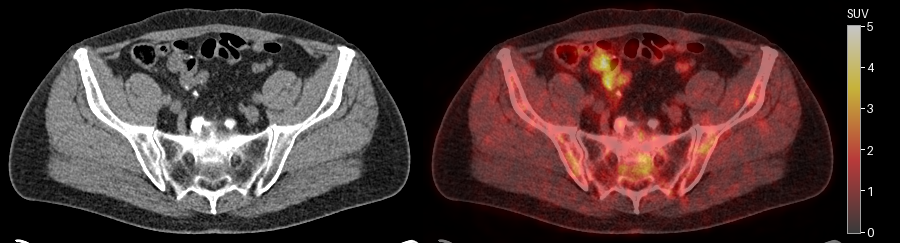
18F-FDG PET/CT, axial slice; CT on the left, PET fused with CT on the right.
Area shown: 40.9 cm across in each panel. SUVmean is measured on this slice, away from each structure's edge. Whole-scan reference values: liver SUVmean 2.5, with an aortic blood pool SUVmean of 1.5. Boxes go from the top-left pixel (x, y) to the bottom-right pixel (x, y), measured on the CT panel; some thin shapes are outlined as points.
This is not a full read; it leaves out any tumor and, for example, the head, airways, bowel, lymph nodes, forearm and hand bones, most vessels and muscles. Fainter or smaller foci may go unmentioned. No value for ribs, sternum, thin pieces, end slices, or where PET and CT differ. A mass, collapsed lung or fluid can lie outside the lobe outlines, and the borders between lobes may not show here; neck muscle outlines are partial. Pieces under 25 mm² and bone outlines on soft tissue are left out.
The slice passes through the pelvis.
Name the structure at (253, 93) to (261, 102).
Left iliac artery.
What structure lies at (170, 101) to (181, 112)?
Right iliac vein.
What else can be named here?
Right gluteus minimus: outline (71, 67) (76, 67) (90, 108) (115, 132) (83, 119) (68, 89) (66, 78); mean SUV 1.0
Right iliac bone: outline (79, 49) (87, 52) (88, 65) (105, 103) (129, 123) (152, 127) (164, 188) (160, 189) (145, 173) (128, 138) (103, 122) (89, 105) (82, 72) (74, 57); mean SUV 1.7
Right gluteus maximus: (48, 155) to (169, 211); mean SUV 0.7
Right iliopsoas muscle: (94, 63) to (161, 123); mean SUV 1.0
Right paraspinal muscles: (177, 194) to (207, 213); mean SUV 0.8
Left gluteus minimus: outline (351, 69) (355, 70) (356, 75) (352, 102) (341, 116) (320, 123) (335, 112) (342, 102) (343, 87)
Left gluteus maximus: (262, 160) to (359, 209); mean SUV 0.8
Right gluteus medius: (46, 80) to (136, 166); mean SUV 0.9
Right iliac artery: (162, 95) to (170, 103)
Left gluteus medius: outline (360, 81) (366, 81) (369, 86) (375, 110) (367, 139) (349, 151) (288, 168) (286, 161) (303, 138) (351, 111); mean SUV 0.9
Left paraspinal muscles: (220, 194) to (245, 211); mean SUV 0.8
Left iliac bone: outline (342, 46) (353, 50) (353, 57) (342, 83) (338, 106) (329, 116) (296, 135) (278, 176) (269, 188) (257, 194) (273, 142) (271, 129) (274, 124) (290, 126) (298, 123) (319, 106) (336, 79) (339, 47); mean SUV 1.7
Left iliac vein: (245, 106) to (259, 122)
Sacrum: (154, 127) to (272, 211) and (191, 118) to (210, 136) and (225, 121) to (232, 128); mean SUV 1.5
Left iliopsoas muscle: (260, 53) to (338, 123); mean SUV 0.9